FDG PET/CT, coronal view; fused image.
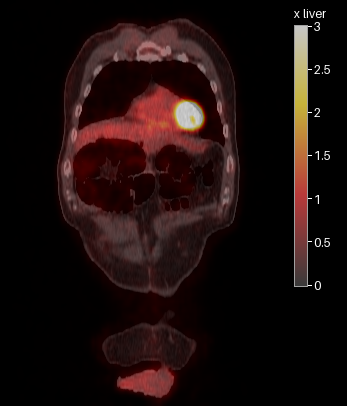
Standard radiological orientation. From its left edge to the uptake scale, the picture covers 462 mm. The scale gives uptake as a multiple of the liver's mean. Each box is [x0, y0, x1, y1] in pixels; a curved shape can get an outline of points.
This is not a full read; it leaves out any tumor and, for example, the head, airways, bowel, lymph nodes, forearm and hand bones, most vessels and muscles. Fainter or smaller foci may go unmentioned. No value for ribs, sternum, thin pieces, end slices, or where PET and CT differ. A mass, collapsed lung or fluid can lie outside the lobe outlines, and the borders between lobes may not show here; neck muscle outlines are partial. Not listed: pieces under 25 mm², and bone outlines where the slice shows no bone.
The plane lies in the front part of the trunk.
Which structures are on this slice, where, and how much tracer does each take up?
Liver [77, 122, 167, 149]: mean uptake on this slice 0.9 times the whole liver's mean. Left lower lobe: [203, 119, 211, 121]. Right middle lobe [79, 84, 142, 127]: mean uptake 0.2 times the liver's. Left upper lobe outline 173,59 176,62 188,62 189,66 195,66 208,81 216,103 218,118 221,122 223,140 216,140 215,136 203,136 200,128 203,127 205,122 211,122 212,119 206,118 203,106 199,102 196,102 195,99 187,99 186,96 181,96 180,93 175,93 174,90 170,90 166,83 159,83 154,77 151,68 152,62 172,62: mean uptake 0.2 times the liver's. The right upper lobe is at [91, 62, 149, 90], mean uptake 0.1 times the liver's. Stomach, [139, 137, 188, 155], mean uptake 0.6 times the liver's. The myocardium is at [176, 103, 200, 127], peak above 3 times the liver's mean, the top of the scale. The left ventricle is at [184, 109, 196, 124]. Right ventricle [136, 87, 183, 130]: mean uptake 1.0 times the liver's. The sternum is at [137, 41, 164, 58]. Right ribs: [94, 66, 101, 74] and [84, 84, 90, 96] and [75, 106, 81, 115] and [72, 131, 76, 140] and [64, 159, 69, 171]. Left ribs at [198, 66, 205, 71] and [211, 81, 216, 93] and [217, 103, 221, 115] and [223, 125, 227, 136] and [227, 156, 232, 168].